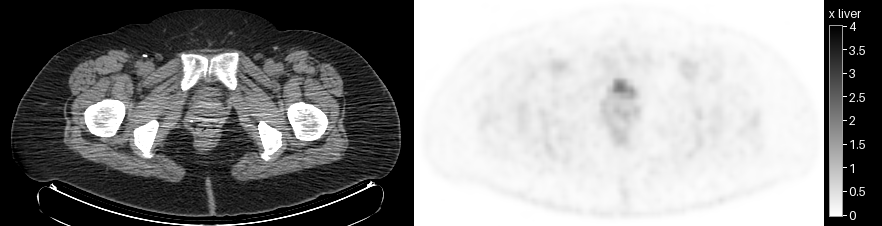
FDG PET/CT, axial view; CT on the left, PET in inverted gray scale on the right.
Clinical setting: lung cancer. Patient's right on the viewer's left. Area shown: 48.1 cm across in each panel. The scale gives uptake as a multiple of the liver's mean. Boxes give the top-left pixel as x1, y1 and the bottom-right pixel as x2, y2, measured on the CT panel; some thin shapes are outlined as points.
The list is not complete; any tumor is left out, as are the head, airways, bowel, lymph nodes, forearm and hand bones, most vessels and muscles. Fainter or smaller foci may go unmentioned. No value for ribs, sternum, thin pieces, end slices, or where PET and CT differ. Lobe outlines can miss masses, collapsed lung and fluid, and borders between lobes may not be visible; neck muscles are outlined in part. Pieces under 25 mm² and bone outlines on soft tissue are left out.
The slice passes through the pelvis.
Urinary bladder x1=196 y1=78 x2=219 y2=94: peak uptake 2.1 times the liver's mean. The left femoral vein is at x1=266 y1=63 x2=273 y2=71. The left gluteus maximus is at outline 336,136 341,138 343,147 335,158 327,162 272,177 241,181 234,175 235,166 246,158 254,157 272,162 321,147, mean uptake 0.2 times the liver's. Right gluteus maximus outline 73,134 126,155 168,161 179,167 182,175 171,181 96,162 71,146 69,138: mean uptake 0.2 times the liver's. The left iliopsoas is at x1=285 y1=79 x2=300 y2=99, mean uptake 0.2 times the liver's. The right iliopsoas is at x1=112 y1=74 x2=131 y2=98, mean uptake 0.3 times the liver's. Left pubic bone x1=209 y1=53 x2=237 y2=88: mean uptake 0.3 times the liver's. Left ischium x1=258 y1=122 x2=281 y2=160: mean uptake 0.3 times the liver's. The right pubic bone is at x1=181 y1=54 x2=205 y2=90, mean uptake 0.5 times the liver's. Right ischium, x1=134 y1=120 x2=157 y2=157, mean uptake 0.4 times the liver's. Left femur x1=287 y1=102 x2=328 y2=140: mean uptake 0.3 times the liver's. The right femur is at x1=84 y1=99 x2=125 y2=137, mean uptake 0.4 times the liver's.
Increased uptake in or close to the urinary bladder lies at x1=203 y1=85 x2=208 y2=90; peak uptake 2.1 times the liver's mean.